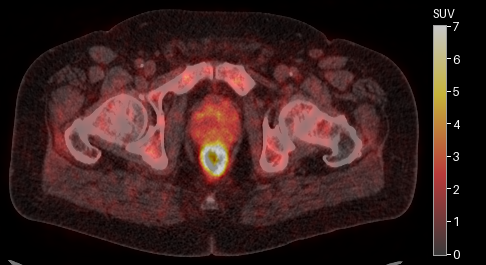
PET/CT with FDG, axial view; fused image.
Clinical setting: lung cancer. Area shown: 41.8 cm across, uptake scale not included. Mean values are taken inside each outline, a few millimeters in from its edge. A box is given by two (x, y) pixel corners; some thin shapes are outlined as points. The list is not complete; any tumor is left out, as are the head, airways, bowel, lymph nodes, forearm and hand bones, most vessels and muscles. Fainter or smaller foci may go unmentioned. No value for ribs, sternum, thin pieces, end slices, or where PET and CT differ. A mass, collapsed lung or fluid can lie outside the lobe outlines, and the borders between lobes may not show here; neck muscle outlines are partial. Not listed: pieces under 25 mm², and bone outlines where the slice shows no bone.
The slice passes through the pelvis.
On this slice:
Left femoral artery: (290, 67)-(298, 77)
Right femoral artery: (134, 58)-(143, 68)
Left femoral vein: (274, 64)-(289, 80)
Right femoral vein: (144, 61)-(155, 74)
Left gluteus maximus: (242, 160)-(380, 223); mean SUV 0.6
Right gluteus maximus: (48, 158)-(181, 223); mean SUV 0.7
Right gluteus medius: (51, 109)-(64, 134)
Left iliopsoas muscle: (304, 78)-(335, 110); mean SUV 1.0
Right iliopsoas muscle: (104, 67)-(130, 90); mean SUV 0.8
Left acetabulum and ischium: (259, 117)-(294, 173); mean SUV 1.5
Left pubis: (216, 63)-(253, 94); mean SUV 2.2
Right pelvic bone: outline (204, 61) (212, 67) (210, 77) (199, 80) (186, 93) (170, 91) (161, 100) (167, 162) (161, 170) (153, 168) (127, 150) (130, 141) (146, 134) (148, 127) (158, 120) (147, 98) (141, 99) (139, 95) (163, 86) (181, 74) (188, 64); mean SUV 1.7
Coccyx or lowest sacrum: (205, 195)-(213, 208)
Left femur: (278, 98)-(362, 166); mean SUV 1.1
Right femur: (64, 94)-(148, 163); mean SUV 1.1
There is also increased uptake at (200, 140)-(227, 175) (peak above the display maximum of SUV 7).